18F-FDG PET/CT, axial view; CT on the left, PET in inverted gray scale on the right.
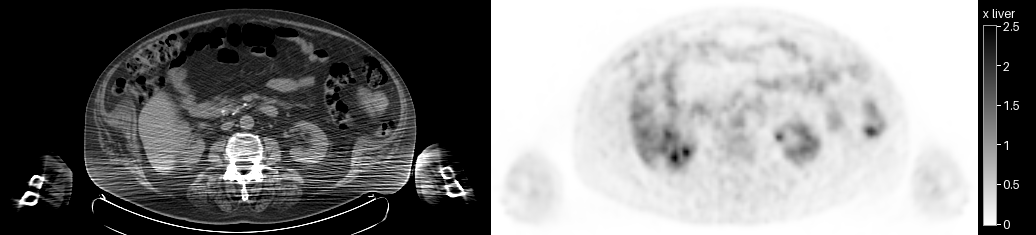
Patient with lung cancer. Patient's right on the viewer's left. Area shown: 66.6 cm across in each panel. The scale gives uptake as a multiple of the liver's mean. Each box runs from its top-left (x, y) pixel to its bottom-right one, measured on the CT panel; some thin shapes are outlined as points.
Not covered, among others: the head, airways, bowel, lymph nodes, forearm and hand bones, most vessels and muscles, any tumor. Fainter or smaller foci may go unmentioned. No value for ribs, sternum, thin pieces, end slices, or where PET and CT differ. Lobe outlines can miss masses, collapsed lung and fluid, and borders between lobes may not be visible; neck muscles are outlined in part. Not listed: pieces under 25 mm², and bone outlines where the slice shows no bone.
Abdomen.
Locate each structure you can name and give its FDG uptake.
Anatomy and uptake:
Left kidney: (290, 120) to (328, 162); mean uptake 1.2 times the liver's
Right kidney: (178, 139) to (204, 163) and (177, 121) to (188, 140)
Liver: (138, 92) to (186, 173); here 1.0 times the whole liver's mean
Pancreas: (218, 97) to (239, 113); mean uptake 0.5 times the liver's
Aorta: (239, 115) to (254, 128); mean uptake 1.0 times the liver's
Inferior vena cava: (221, 121) to (233, 129)
Left deep back muscles: (250, 173) to (296, 210); mean uptake 0.3 times the liver's
Right deep back muscles: (195, 177) to (237, 210); mean uptake 0.3 times the liver's
Left psoas: (264, 138) to (279, 163); mean uptake 0.3 times the liver's
Right psoas: (209, 140) to (224, 163); mean uptake 0.4 times the liver's
Vertebrae (parts of two levels): (223, 134) to (269, 180) and outline (234, 171) (240, 175) (247, 175) (251, 171) (256, 176) (256, 178) (245, 180) (246, 199) (242, 198) (243, 185) (236, 179) (230, 179); mean uptake 0.6 times the liver's
On PET there is increased uptake at (181, 153) to (185, 161) and (192, 150) to (197, 154), in or next to the right kidney (brightest of these: peak above 2.5 times the liver's mean, the top of the scale).